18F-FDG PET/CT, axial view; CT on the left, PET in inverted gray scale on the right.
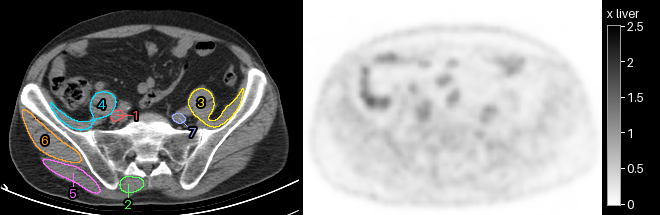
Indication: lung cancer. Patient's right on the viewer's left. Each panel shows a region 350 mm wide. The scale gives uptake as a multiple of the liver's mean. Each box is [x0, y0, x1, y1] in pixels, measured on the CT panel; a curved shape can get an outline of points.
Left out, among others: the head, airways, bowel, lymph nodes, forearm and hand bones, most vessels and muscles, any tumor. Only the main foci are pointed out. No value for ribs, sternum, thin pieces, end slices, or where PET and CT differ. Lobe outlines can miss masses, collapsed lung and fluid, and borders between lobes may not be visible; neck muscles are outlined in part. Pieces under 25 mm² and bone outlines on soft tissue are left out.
Pelvis.
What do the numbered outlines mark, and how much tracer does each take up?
1: right iliac vein
2: right deep back muscles, mean uptake 0.4 times the liver's
3: left iliopsoas, mean uptake 0.3 times the liver's
4: right iliopsoas, mean uptake 0.5 times the liver's
5: right gluteus maximus, mean uptake 0.3 times the liver's
6: right gluteus medius, mean uptake 0.4 times the liver's
7: left iliac vein
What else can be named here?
Left iliac artery: [182, 107, 190, 114]
Right iliac artery: [118, 101, 130, 110]
Left deep back muscles: [154, 176, 177, 191]; mean uptake 0.4 times the liver's
Left gluteus maximus: outline 247,150 250,156 240,169 213,187 199,190 202,181 218,164; mean uptake 0.3 times the liver's
Left gluteus medius: outline 268,97 274,100 275,110 267,130 255,141 220,159 214,159 220,147 258,114; mean uptake 0.3 times the liver's
Left ilium: outline 251,69 260,71 265,78 263,92 256,107 217,147 196,184 191,188 182,187 182,173 187,160 202,139 202,131 218,129 234,115 244,97; mean uptake 0.4 times the liver's
Right ilium: outline 30,84 37,86 54,115 63,124 76,132 90,131 92,141 113,169 117,181 115,188 106,187 91,171 73,143 23,104 22,91; mean uptake 0.5 times the liver's
Sacrum: [91, 121, 202, 176] and [150, 162, 170, 176]; mean uptake 0.5 times the liver's